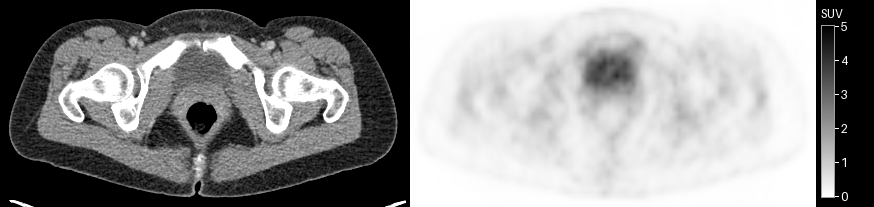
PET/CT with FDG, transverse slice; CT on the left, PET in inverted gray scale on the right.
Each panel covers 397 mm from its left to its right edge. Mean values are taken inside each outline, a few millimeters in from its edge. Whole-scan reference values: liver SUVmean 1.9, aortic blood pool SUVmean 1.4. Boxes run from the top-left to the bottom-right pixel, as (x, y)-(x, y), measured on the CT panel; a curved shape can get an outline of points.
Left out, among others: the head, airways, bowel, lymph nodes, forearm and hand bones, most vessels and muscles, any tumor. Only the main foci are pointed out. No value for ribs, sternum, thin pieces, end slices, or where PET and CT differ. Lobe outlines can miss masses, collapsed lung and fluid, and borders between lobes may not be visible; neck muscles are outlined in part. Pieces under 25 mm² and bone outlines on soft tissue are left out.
Pelvic level.
Urinary bladder (175, 53)-(228, 83): peak SUV 4.1 in this picture. Left femoral artery at (267, 42)-(274, 48). Right femoral artery: (129, 37)-(137, 45). Left gluteus maximus, outline (352, 112) (359, 120) (359, 128) (346, 141) (237, 178) (219, 179) (216, 176) (216, 160) (224, 151) (254, 148) (316, 126) (334, 125), SUVmean 0.4. Right gluteus maximus, outline (49, 112) (72, 125) (91, 126) (124, 142) (175, 154) (182, 162) (183, 176) (167, 179) (94, 148) (50, 138) (42, 132) (42, 120), SUVmean 0.4. Left iliopsoas (281, 42)-(314, 70): SUVmean 0.8. Right iliopsoas, (101, 37)-(128, 58), SUVmean 0.6. Left acetabulum and ischium (253, 68)-(291, 132): SUVmean 1.1. Left pubic bone (204, 37)-(246, 68): SUVmean 1.4. Right acetabulum, superior pubic ramus and ischium outline (175, 40) (198, 42) (187, 45) (168, 67) (156, 65) (152, 68) (138, 111) (137, 125) (132, 130) (119, 127) (112, 106) (130, 96) (138, 96) (141, 77) (136, 68): SUVmean 1.1. The left femur is at (272, 65)-(347, 121), SUVmean 0.5. Right femur (58, 63)-(133, 121): SUVmean 0.6.